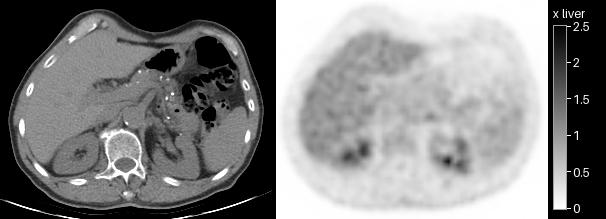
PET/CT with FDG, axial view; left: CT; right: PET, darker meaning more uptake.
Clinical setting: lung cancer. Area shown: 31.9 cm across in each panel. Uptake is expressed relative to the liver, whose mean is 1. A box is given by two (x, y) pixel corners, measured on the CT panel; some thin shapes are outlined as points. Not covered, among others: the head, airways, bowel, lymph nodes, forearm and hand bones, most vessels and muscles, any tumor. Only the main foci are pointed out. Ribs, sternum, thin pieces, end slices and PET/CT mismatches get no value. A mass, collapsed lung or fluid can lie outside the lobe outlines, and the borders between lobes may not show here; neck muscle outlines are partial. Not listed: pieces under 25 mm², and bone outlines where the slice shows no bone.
Abdomen.
Anatomy and uptake:
- Left adrenal gland: (154, 118)-(162, 125)
- Left kidney: (154, 136)-(199, 178); mean uptake 1.2 times the liver's
- Right kidney: (54, 135)-(96, 174); mean uptake 1.1 times the liver's
- Liver: (26, 30)-(158, 162); here 1.0 times the whole liver's mean
- Pancreas: (128, 71)-(172, 94); mean uptake 0.7 times the liver's
- Spleen: (202, 107)-(246, 170); mean uptake 0.8 times the liver's
- Stomach: (145, 47)-(187, 74); mean uptake 0.3 times the liver's
- Aorta: (123, 106)-(144, 128); mean uptake 0.8 times the liver's
- Inferior vena cava: (97, 103)-(118, 121); mean uptake 0.7 times the liver's
- Portal and splenic vein: (103, 88)-(134, 97)
- Left deep back muscles: (133, 177)-(197, 200); mean uptake 0.3 times the liver's
- Right deep back muscles: (59, 181)-(122, 199); mean uptake 0.4 times the liver's
- Vertebra: (95, 130)-(144, 179); mean uptake 0.7 times the liver's
- Right ribs: (44, 56)-(53, 67) and (26, 83)-(32, 96) and (19, 120)-(23, 135) and (35, 164)-(46, 175) and (71, 179)-(85, 184)
- Left ribs: (243, 80)-(249, 89) and (249, 100)-(253, 110) and (245, 132)-(249, 142) and (213, 169)-(226, 179) and (164, 177)-(178, 185)